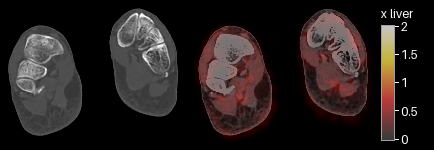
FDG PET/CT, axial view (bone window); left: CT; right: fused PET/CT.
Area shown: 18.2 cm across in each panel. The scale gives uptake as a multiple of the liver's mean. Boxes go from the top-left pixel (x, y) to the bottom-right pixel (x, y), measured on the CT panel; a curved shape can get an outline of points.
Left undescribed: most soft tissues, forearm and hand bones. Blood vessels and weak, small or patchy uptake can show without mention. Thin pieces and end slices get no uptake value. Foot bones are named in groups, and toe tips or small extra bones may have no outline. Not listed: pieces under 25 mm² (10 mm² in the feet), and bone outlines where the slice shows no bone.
Ankle or foot level.
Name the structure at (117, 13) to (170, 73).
Left tarsal bones, mean uptake 0.1 times the liver's.
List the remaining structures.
Right tarsal bones: (16, 33) to (64, 95); mean uptake 0.1 times the liver's